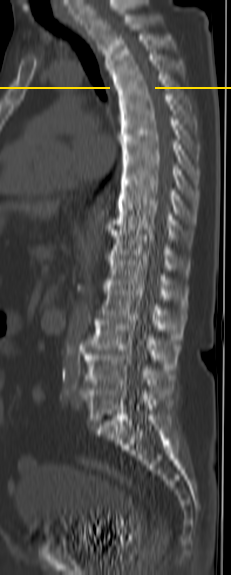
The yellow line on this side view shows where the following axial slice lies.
Level: T5.
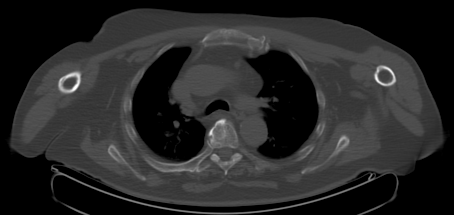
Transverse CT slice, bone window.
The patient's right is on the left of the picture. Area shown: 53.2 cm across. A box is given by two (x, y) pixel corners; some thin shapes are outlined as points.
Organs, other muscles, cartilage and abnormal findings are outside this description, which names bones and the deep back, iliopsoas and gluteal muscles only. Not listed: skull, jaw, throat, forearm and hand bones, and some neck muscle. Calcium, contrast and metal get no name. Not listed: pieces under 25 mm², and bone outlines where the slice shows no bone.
Labeled structures:
T5 vertebra: (209, 120)-(238, 148) and (211, 156)-(241, 173)
Part of T6: (196, 163)-(208, 171) and (211, 154)-(218, 159) and (232, 154)-(239, 158)
Left 2nd rib: (290, 52)-(307, 71)
Left 3rd rib: (317, 91)-(324, 107)
Left 4th rib: (316, 123)-(324, 135)
Left 5th rib: (297, 145)-(313, 160)
Right 2nd rib: (157, 44)-(172, 55)
Right 3rd rib: (131, 69)-(143, 86)
Right 4th rib: (124, 98)-(130, 111)
Right 5th rib: (126, 124)-(136, 142)
Right 6th rib: outline (208, 147) (211, 152) (193, 171) (161, 171) (145, 159) (179, 164) (195, 158)
Sternum: (203, 29)-(250, 46)
Left humerus: (374, 65)-(395, 86)
Right humerus: (58, 71)-(81, 93)
Left scapula: outline (343, 134) (348, 136) (348, 142) (345, 147) (322, 165) (302, 172) (305, 168) (316, 166) (326, 160)
Right scapula: outline (112, 143) (123, 159) (135, 171) (144, 176) (144, 179) (136, 175) (127, 165) (111, 156) (108, 152) (108, 147)
Left deep back muscles: (230, 163)-(258, 179)
Right deep back muscles: (194, 165)-(221, 181)